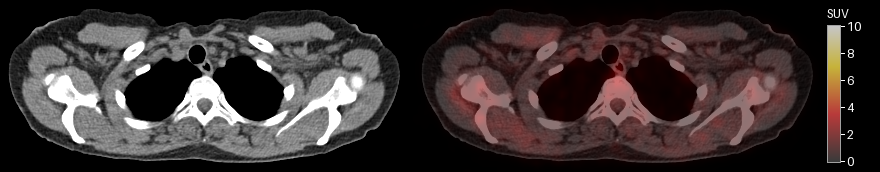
18F-FDG PET/CT, axial slice; CT on the left, PET fused with CT on the right.
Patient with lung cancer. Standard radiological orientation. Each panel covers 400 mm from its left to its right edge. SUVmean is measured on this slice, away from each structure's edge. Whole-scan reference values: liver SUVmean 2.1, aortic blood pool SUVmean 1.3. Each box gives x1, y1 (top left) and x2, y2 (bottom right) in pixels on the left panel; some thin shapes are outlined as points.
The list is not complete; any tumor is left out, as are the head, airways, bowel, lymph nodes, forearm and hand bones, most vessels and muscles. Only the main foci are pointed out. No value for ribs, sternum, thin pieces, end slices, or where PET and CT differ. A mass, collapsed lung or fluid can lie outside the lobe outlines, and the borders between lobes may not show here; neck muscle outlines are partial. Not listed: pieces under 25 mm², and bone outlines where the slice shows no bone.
The slice passes through the thoracic inlet.
Outlined structures:
Left upper lobe: x1=215 y1=57 x2=281 y2=119; SUVmean 0.4, well below the liver
Right upper lobe: x1=125 y1=60 x2=200 y2=119; SUVmean 0.5, well below the liver
Left deep back muscles: x1=207 y1=119 x2=235 y2=141; SUVmean 1.0
Right deep back muscles: x1=170 y1=117 x2=200 y2=141; SUVmean 0.7
Left clavicle: x1=249 y1=36 x2=272 y2=52
Right clavicle: x1=124 y1=42 x2=144 y2=61
Left humerus: x1=347 y1=74 x2=364 y2=93
Right humerus: x1=44 y1=72 x2=58 y2=86
Left scapula: outline 340,77 347,79 356,96 336,108 340,121 324,143 318,143 329,122 324,108 302,115 287,129 281,130 313,98 325,94; SUVmean 1.2
Right scapula: outline 63,75 80,93 97,95 96,109 82,106 73,114 73,126 82,142 72,138 62,121 66,105 48,93 49,85; SUVmean 1.5
Vertebrae (parts of two levels): x1=190 y1=76 x2=220 y2=96 and outline 191,97 200,97 195,105 202,116 206,116 213,107 213,100 208,97 214,97 218,105 234,117 235,122 230,124 220,115 213,116 204,124 194,115 182,116 175,121 179,112 190,104
Right ribs: x1=136 y1=65 x2=149 y2=75 and x1=116 y1=91 x2=124 y2=107 and x1=178 y1=94 x2=189 y2=109 and x1=127 y1=119 x2=149 y2=128
Left ribs: x1=258 y1=62 x2=270 y2=70 and x1=284 y1=86 x2=292 y2=99 and x1=219 y1=94 x2=247 y2=122 and x1=262 y1=112 x2=286 y2=125